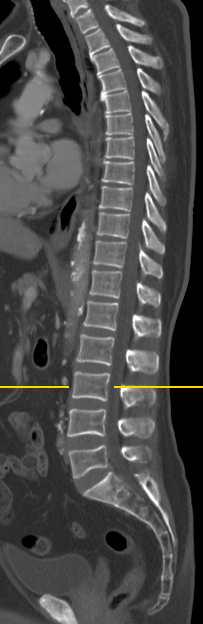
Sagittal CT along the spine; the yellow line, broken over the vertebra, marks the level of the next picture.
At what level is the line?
The slice is at L3.
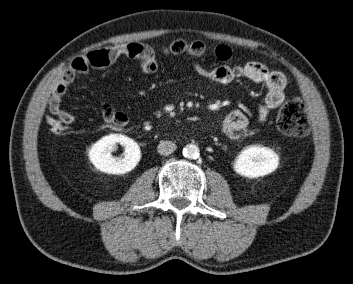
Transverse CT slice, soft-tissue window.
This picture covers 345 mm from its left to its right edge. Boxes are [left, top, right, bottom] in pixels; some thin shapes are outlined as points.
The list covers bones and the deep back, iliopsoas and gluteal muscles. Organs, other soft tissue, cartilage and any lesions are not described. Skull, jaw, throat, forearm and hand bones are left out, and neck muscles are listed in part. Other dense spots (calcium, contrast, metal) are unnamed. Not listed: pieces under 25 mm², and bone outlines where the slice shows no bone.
L3 at outline 175,161 186,161 200,169 203,203 225,214 225,217 219,217 200,211 192,213 187,209 180,217 178,239 175,210 147,205 157,200 161,192 159,173 166,164. Left paraspinal muscles: [183, 217, 251, 257]. Right paraspinal muscles at [104, 214, 172, 257]. Left psoas muscle at [206, 170, 231, 206]. The right psoas muscle is at [126, 169, 154, 202].